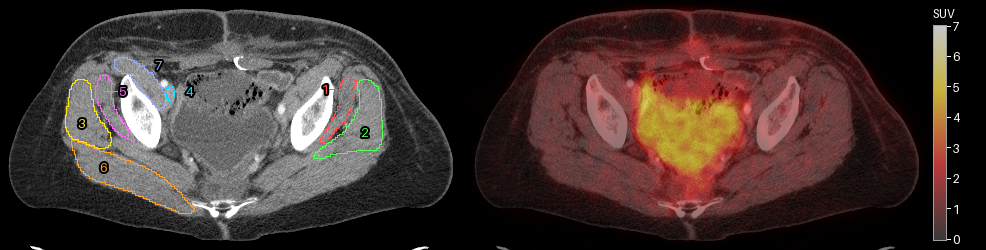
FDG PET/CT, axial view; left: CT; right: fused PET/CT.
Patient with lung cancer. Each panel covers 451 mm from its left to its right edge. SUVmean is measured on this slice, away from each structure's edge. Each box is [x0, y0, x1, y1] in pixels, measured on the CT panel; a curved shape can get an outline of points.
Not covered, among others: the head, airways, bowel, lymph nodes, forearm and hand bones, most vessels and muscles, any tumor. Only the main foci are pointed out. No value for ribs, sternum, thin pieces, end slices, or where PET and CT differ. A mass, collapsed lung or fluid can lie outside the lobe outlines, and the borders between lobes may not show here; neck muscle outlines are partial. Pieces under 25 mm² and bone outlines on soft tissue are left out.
Pelvic level.
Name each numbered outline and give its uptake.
1: left gluteus minimus, SUVmean about 0.9
2: left gluteus medius, SUVmean about 0.9
3: right gluteus medius, SUVmean about 0.8
4: right external iliac vein
5: right gluteus minimus, SUVmean about 0.9
6: right gluteus maximus, SUVmean about 0.9
7: right iliopsoas, SUVmean about 1.2
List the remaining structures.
Urinary bladder: [172, 107, 276, 166]; peak SUV 5.4 in this picture
Left external iliac artery: [278, 102, 284, 113]
Right external iliac artery: [160, 80, 167, 87]
Left external iliac vein: [277, 112, 285, 122]
Left gluteus maximus: [262, 151, 376, 210]; SUVmean about 0.9
Left iliopsoas: [286, 59, 338, 111]; SUVmean about 1.1
Left ilium: [291, 77, 333, 150]; SUVmean about 1.2
Right ilium: [120, 75, 161, 147]; SUVmean about 1.1
Sacrum: [192, 197, 256, 216]
On PET there is increased uptake at [175, 87, 269, 168], in or next to the urinary bladder (peak SUV 5.4 in this picture).